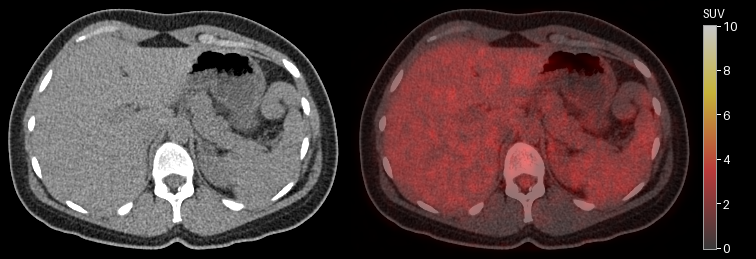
[18F]FDG PET/CT, axial slice; CT on the left, PET fused with CT on the right.
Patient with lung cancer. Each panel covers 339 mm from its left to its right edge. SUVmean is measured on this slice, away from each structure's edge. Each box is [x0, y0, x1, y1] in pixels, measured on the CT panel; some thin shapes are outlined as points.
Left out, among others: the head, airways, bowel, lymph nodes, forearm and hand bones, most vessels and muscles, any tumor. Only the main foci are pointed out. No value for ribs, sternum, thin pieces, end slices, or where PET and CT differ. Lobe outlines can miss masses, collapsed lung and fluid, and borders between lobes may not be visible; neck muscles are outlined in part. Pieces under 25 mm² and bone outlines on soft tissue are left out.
Abdomen.
Left adrenal gland: [198, 137, 203, 156]. Liver [35, 36, 208, 209]: SUVmean 2.4. Pancreas outline 201,91 211,100 215,116 223,120 226,130 242,140 251,140 258,148 245,153 234,145 230,147 205,135 196,124 190,107 190,97: SUVmean 2.1. The spleen is at [218, 109, 303, 201], SUVmean 2.5. Stomach [190, 49, 266, 132]: SUVmean 1.1. Aorta [169, 120, 189, 142]: SUVmean 2.1. The inferior vena cava is at [139, 123, 160, 142], SUVmean 2.2. The portal and splenic vein is at [118, 108, 132, 116]. Left deep back muscles [182, 194, 237, 232]: SUVmean 0.7. The right deep back muscles are at [116, 197, 171, 232], SUVmean 0.7. Vertebrae (parts of two levels) [153, 143, 192, 192] and outline 182,189 186,189 190,193 192,191 192,193 181,200 178,206 178,219 173,221 175,211 172,203 155,193 166,191 167,194 174,196 180,193: SUVmean 2.5. Right ribs: [39, 71, 51, 90] and [28, 117, 34, 130] and [33, 159, 41, 178] and [67, 202, 86, 212] and [119, 203, 132, 213]. Left ribs at [284, 60, 298, 76] and [302, 99, 308, 115] and [301, 139, 308, 159] and [272, 183, 291, 199] and [222, 200, 241, 209].